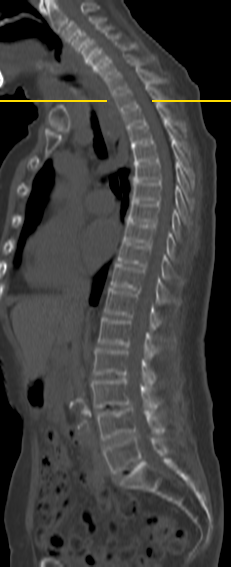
The yellow line on this side view shows where the following axial slice lies.
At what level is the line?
The line runs through the body of T2.
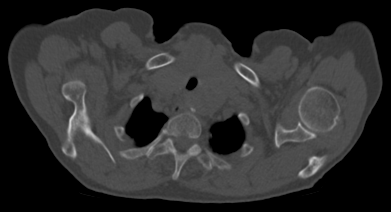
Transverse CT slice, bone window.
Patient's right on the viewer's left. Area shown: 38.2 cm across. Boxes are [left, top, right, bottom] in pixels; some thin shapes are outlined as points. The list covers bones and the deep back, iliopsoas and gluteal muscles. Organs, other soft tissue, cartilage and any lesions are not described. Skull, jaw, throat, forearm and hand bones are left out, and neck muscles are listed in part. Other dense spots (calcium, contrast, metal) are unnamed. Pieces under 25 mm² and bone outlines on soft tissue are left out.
| Structure | Location |
|---|---|
| T2 | [168, 113, 200, 137] and [172, 152, 196, 178] |
| part of T3 | [148, 139, 176, 158] and [198, 155, 211, 169] and [188, 144, 199, 154] |
| left rib 1 | [238, 113, 248, 125] |
| left rib 2 | [241, 144, 251, 155] |
| left rib 3 | [210, 158, 230, 168] |
| right rib 1 | [131, 95, 143, 108] |
| right rib 2 | [115, 127, 123, 140] |
| right rib 3 | outline 163,130 165,130 164,137 158,145 146,154 134,158 124,157 120,154 124,150 148,146 |
| left clavicle | [234, 63, 259, 87] |
| right clavicle | [145, 53, 174, 69] |
| left humerus | [298, 87, 339, 133] |
| left scapula | [275, 120, 318, 147] and [298, 156, 326, 177] |
| right scapula | outline 74,79 85,86 84,101 91,130 107,147 115,165 101,145 98,147 80,133 74,138 76,157 70,157 62,149 74,111 73,103 62,94 62,86 |
| left paraspinal muscles | [183, 161, 205, 180] |
| right paraspinal muscles | [146, 155, 173, 175] |